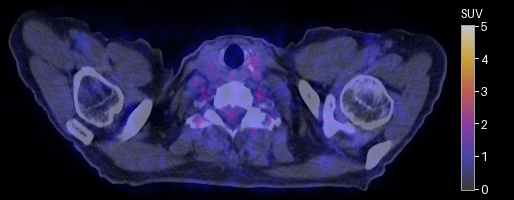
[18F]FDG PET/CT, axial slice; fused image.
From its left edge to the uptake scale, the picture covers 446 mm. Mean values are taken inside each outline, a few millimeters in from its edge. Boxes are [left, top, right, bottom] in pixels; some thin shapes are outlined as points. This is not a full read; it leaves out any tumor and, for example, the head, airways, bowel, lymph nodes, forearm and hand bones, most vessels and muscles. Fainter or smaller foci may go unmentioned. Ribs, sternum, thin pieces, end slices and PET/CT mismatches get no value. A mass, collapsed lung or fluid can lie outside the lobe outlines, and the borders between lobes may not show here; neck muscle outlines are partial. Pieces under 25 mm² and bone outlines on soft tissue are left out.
The slice passes through the lower neck.
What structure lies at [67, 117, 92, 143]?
Right scapula, mean SUV 0.5.
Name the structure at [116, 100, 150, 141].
Right clavicle, mean SUV 0.5.
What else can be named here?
Left clavicle: [300, 81, 321, 118]; mean SUV 0.2
Vertebrae (parts of three levels): [221, 83, 245, 89] and outline 217,89 226,93 248,89 253,100 250,110 259,109 260,104 267,101 272,103 272,108 260,108 259,112 251,115 253,123 243,125 241,123 249,110 228,103 215,106 and [194, 101, 205, 106] and [189, 112, 220, 128] and [252, 113, 274, 129] and [212, 120, 223, 125]; mean SUV 1.0
Left scapula: [322, 96, 359, 136] and [366, 140, 392, 167]; mean SUV 0.8
Left humerus: [340, 75, 393, 130]; mean SUV 0.5
Right humerus: [73, 66, 123, 126]; mean SUV 0.6
Right paraspinal muscles (part): [196, 128, 225, 158]; mean SUV 0.8
Left paraspinal muscles (part): [240, 130, 267, 161]; mean SUV 0.8